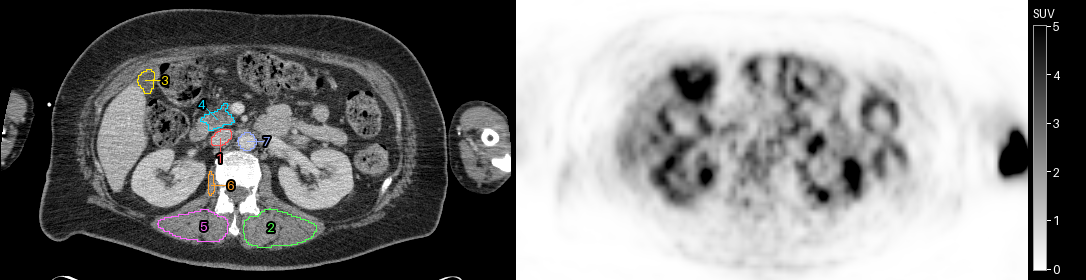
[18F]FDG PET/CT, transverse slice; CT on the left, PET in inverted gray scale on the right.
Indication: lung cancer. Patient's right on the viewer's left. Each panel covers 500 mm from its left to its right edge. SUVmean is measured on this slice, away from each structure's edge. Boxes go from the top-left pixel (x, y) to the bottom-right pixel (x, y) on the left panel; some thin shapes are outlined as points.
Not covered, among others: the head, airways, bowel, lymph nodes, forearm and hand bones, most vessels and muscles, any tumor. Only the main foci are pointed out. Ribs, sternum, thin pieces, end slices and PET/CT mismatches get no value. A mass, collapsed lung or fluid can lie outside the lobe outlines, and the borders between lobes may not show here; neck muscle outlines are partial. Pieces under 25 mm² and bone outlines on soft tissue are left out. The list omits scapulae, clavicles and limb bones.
Abdominal level.
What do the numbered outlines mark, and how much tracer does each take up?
1: inferior vena cava, SUVmean 1.6, below the liver
2: left deep back muscles, SUVmean 0.7
3: gallbladder, SUVmean 1.9, similar to the liver
4: pancreas, SUVmean 1.7, similar to the liver
5: right deep back muscles, SUVmean 0.6
6: right psoas
7: aorta, SUVmean 2.0, similar to the liver
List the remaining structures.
Left kidney: (278, 149) to (353, 208); SUVmean 3.6, above the liver
Right kidney: (131, 149) to (205, 207); SUVmean 3.6, above the liver
Liver: (97, 83) to (146, 191); SUVmean 2.0
Left psoas: (263, 166) to (271, 195)
Vertebrae (parts of two levels): (215, 151) to (260, 213) and (215, 189) to (227, 213) and (223, 202) to (233, 211) and (240, 202) to (250, 211) and (229, 220) to (237, 235)
Left rib: (381, 177) to (391, 190)
On PET there is increased uptake at (296, 186) to (312, 201) and (327, 158) to (344, 193), in or next to the left kidney (brightest of these: peak above SUV 5, the top of the scale). On PET there is increased uptake at (141, 155) to (161, 184), (160, 144) to (168, 152) and (183, 167) to (196, 185), in or next to the right kidney (brightest of these: peak above SUV 5, the top of the scale).
A focus of increased uptake lies at the level of the abdomen, 26 cm left of the midline, at (483, 130) to (511, 175); peak above SUV 5, the top of the scale.
Further areas of uptake in the abdomen or pelvis: (156, 69) to (196, 102), (292, 135) to (307, 153), (279, 78) to (287, 91), (143, 114) to (153, 131), (232, 63) to (238, 68) and (267, 58) to (269, 69); highest among them: peak above SUV 5, the top of the scale.